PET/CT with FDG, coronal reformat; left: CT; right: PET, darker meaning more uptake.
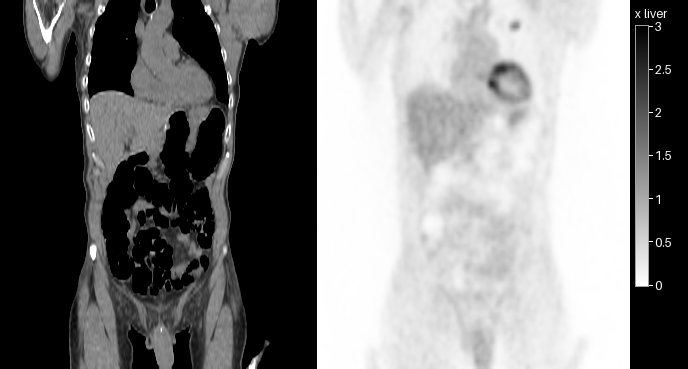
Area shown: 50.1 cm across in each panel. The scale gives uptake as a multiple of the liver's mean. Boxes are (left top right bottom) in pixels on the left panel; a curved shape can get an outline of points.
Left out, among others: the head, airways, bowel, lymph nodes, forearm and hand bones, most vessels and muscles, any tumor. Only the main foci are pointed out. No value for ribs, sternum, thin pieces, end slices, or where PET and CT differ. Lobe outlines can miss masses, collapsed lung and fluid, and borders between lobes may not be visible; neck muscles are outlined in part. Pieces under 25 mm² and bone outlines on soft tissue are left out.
The plane lies in the front part of the trunk.
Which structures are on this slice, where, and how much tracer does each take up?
Liver (90 91 177 183): here 1.0 times the whole liver's mean. The right middle lobe is at (88 53 135 93), mean uptake 0.3 times the liver's. The left upper lobe is at (171 0 228 102), mean uptake 0.2 times the liver's outside the focus. The right upper lobe is at (92 0 139 55), mean uptake 0.2 times the liver's. The pancreas is at (148 138 164 155), mean uptake 0.7 times the liver's. Stomach outline 196,106 205,106 208,109 208,115 194,131 194,140 191,146 188,146 186,141 189,137 189,122 182,115 176,115 176,113 187,113 188,109 195,109: mean uptake 1.0 times the liver's. Myocardium, outline 178,63 194,63 195,66 199,66 208,75 213,84 213,93 207,102 181,102 172,93 167,81 168,78 175,77 175,66, mean uptake 1.7 times the liver's. Right atrium (129 56 157 99): mean uptake 0.7 times the liver's. Left ventricle, (178 69 208 99) and (170 69 174 77), mean uptake 1.0 times the liver's. Right ventricle (151 78 184 105): mean uptake 0.7 times the liver's. Aorta, (141 6 171 74), mean uptake 0.8 times the liver's. Portal and splenic vein: (128 131 131 137). Pulmonary artery (162 34 178 58): mean uptake 0.7 times the liver's. The left iliopsoas is at (212 272 213 287). Right iliopsoas: (100 275 107 290). Right ilium at (90 247 95 259). Right humerus, (34 0 64 43), mean uptake 0.2 times the liver's. Right ribs at (98 6 104 15) and (90 28 94 37) and (86 53 90 65) and (83 78 87 87) and (85 100 88 112) and (87 125 93 140). Left ribs: (205 6 210 15) and (215 25 219 33) and (222 50 226 62) and (227 72 231 83) and (229 97 232 105) and (225 125 229 140).
There is a focus of increased uptake in the left upper lobe (peak uptake 1.4 times the liver's mean), at (197 25 199 27).